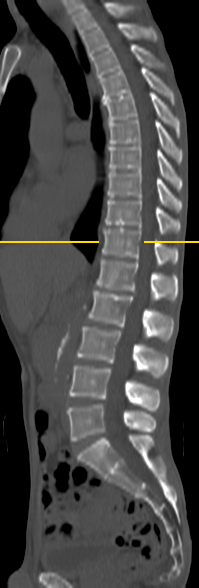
The yellow line on this side view shows where the following axial slice lies.
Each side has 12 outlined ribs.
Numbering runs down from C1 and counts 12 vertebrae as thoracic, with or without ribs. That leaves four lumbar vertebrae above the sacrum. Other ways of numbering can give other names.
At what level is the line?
The line runs through the body of T11.
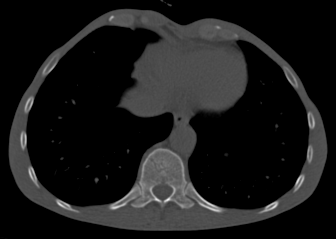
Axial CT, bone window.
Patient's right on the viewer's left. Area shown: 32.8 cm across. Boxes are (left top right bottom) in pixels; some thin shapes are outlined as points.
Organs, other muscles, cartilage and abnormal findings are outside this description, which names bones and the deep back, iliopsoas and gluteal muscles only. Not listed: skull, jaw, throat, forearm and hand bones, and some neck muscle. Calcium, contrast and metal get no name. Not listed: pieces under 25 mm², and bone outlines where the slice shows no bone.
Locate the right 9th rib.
At (28 166 39 186).
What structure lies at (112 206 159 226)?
Right deep back muscles.
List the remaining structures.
Left 10th rib: (260 200 279 213)
Left 11th rib: outline 188,184 204,200 224,209 224,211 217,212 198,203 186,193
Right 7th rib: (24 97 33 113)
Right 11th rib: (108 185 139 210)
Left 8th rib: (308 144 311 162)
Left deep back muscles: (166 207 220 228)
Right 6th rib: (43 57 57 74)
Left 9th rib: (294 174 304 191)
Right 8th rib: (20 130 25 148)
T11 vertebra: (132 149 193 208)
Right 10th rib: (55 198 77 211)
Left 7th rib: (308 112 314 128)
Left 6th rib: (283 67 296 86)